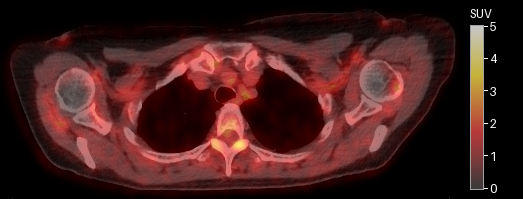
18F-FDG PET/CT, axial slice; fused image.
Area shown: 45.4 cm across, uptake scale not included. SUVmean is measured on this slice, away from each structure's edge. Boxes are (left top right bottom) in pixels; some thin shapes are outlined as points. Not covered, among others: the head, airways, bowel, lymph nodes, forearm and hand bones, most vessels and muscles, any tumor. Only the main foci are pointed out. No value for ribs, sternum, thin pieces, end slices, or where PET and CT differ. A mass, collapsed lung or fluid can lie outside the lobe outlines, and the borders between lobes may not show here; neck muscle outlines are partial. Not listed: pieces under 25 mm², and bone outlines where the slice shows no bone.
The slice passes through the chest.
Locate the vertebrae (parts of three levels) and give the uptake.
At (224 104 236 108) and (217 109 243 137) and outline 214,140 228,147 239,140 243,140 246,144 232,157 229,174 226,174 227,164 224,155 212,144 and (199 154 207 159); mean SUV 2.1.
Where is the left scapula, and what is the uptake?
At (344 94 382 124) and (370 126 387 150); mean SUV 1.0.
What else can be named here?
Upper lobe of the right lung: (139 77 219 151); mean SUV 0.5
Sternum: (205 43 251 61)
Left clavicle: (245 50 263 69)
Upper lobe of the left lung: (240 69 321 150); mean SUV 0.4
Right humerus: (55 68 94 114); mean SUV 0.5
Left paraspinal muscles: (233 152 261 173); mean SUV 1.2
Right clavicle: (187 51 214 72); mean SUV 1.8
Right ribs: (156 69 183 89) and (129 104 141 122) and (125 129 136 143) and outline 210,140 210,144 195,157 164,162 144,154 145,152 164,154 185,152 202,146
Right scapula: (72 103 112 134) and (76 138 94 167); mean SUV 1.2
Right paraspinal muscles: (198 152 224 173); mean SUV 1.4
Left humerus: (359 60 402 104); mean SUV 0.7
Left ribs: (270 59 303 85) and (319 95 330 113) and (320 123 331 140) and outline 249,142 253,146 273,154 284,156 304,155 295,160 263,159 249,146